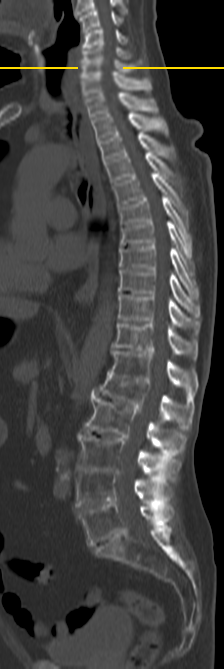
Sagittal CT along the spine; the yellow line, broken over the vertebra, marks the level of the next picture.
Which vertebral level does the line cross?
Level: C6.
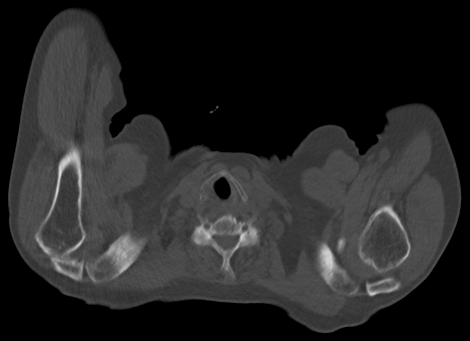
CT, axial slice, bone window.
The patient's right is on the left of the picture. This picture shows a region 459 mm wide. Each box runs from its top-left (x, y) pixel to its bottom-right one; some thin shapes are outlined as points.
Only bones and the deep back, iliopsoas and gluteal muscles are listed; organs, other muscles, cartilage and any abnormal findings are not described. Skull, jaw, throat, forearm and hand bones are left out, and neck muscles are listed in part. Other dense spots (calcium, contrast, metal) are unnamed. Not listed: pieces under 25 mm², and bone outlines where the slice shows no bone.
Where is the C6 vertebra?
Outline (225, 215) (242, 223) (253, 218) (251, 225) (258, 230) (258, 242) (239, 246) (228, 258) (233, 276) (222, 270) (223, 257) (213, 246) (194, 242) (195, 226) (202, 223) (199, 217) (213, 223).
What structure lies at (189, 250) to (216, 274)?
Right deep back muscles (part).
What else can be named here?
Right clavicle: (85, 232) to (146, 281)
Left clavicle: (314, 242) to (356, 293)
Left deep back muscles (part): (235, 252) to (262, 277)
Left scapula: (367, 277) to (399, 296) and (332, 237) to (345, 259)
Right scapula: (51, 257) to (85, 280)
Part of C7: (242, 230) to (253, 237)
Right humerus: (34, 146) to (85, 263)
Left humerus: (356, 205) to (410, 274)